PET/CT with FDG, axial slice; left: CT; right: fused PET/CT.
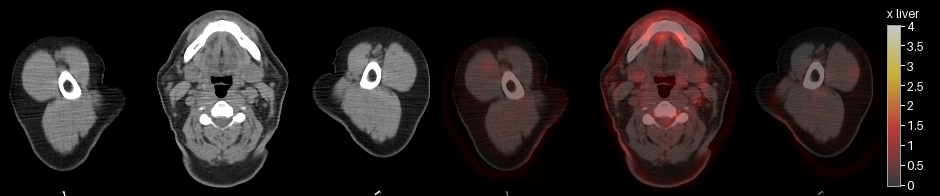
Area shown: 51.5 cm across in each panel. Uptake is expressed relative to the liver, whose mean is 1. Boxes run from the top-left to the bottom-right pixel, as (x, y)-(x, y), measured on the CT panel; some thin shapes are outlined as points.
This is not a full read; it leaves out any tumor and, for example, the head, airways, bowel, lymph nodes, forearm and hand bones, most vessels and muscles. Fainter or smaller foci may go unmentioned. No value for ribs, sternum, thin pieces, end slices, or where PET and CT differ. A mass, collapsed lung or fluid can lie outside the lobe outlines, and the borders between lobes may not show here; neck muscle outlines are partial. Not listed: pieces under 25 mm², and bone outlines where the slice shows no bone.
Level of the middle cervical spine.
| Structure | Location | Uptake |
|---|---|---|
| left humerus | (361, 61)-(380, 88) | mean uptake 0.1 times the liver's |
| right humerus | (58, 70)-(79, 98) | mean uptake 0.3 times the liver's |
| cervical vertebrae (parts of two levels) | (212, 101)-(231, 116) and (233, 113)-(243, 120) and (200, 115)-(209, 123) and (236, 118)-(243, 121) | - |
Focal uptake at the level of the middle of the neck, over 4 cm in front of the spine, near the midline, at (214, 34)-(220, 41): peak uptake 1.8 times the liver's mean.